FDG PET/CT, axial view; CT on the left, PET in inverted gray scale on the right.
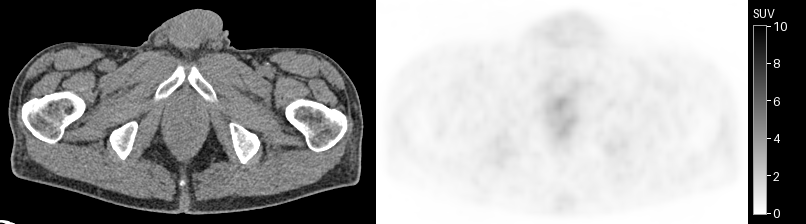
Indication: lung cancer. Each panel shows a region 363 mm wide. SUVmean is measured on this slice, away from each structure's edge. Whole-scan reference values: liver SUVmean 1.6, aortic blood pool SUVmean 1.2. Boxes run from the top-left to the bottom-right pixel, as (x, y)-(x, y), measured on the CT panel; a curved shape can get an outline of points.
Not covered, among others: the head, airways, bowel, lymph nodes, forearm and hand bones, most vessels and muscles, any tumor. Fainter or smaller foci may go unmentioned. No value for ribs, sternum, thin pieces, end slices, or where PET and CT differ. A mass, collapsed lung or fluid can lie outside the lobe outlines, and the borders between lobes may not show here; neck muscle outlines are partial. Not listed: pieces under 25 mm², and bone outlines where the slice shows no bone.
Pelvis.
The left gluteus maximus is at (199, 150)-(333, 199), mean SUV 0.6. Right gluteus maximus, (29, 141)-(168, 197), mean SUV 0.6. Left iliopsoas muscle, (277, 78)-(302, 97), mean SUV 0.9. Right iliopsoas muscle, (68, 72)-(93, 91), mean SUV 0.8. Left ischium, (229, 123)-(259, 163), mean SUV 1.1. The left pubis is at (188, 66)-(216, 105), mean SUV 1.3. Right ischium, (109, 121)-(136, 159), mean SUV 1.1. Right pubis, (154, 66)-(184, 100), mean SUV 1.4. Left femur, (285, 99)-(346, 151), mean SUV 0.4. The right femur is at (22, 92)-(85, 143), mean SUV 0.5.